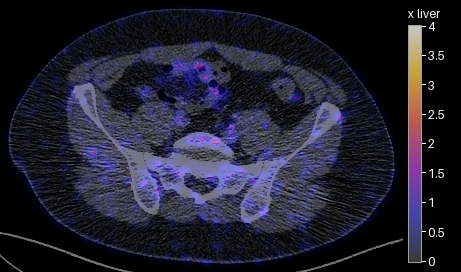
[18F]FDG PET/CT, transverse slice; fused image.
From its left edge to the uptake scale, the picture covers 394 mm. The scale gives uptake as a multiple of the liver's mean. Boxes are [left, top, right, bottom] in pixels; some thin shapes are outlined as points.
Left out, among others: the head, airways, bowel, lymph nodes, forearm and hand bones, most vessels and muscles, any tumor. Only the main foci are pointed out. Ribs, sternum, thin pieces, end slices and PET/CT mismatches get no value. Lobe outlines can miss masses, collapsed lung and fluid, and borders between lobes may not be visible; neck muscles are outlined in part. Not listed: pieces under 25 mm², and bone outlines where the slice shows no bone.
Pelvic level.
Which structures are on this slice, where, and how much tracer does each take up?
On this slice:
- Right iliac artery: [176, 110, 184, 117]
- Left iliac vein: [220, 127, 236, 143]
- Right iliac vein: [173, 118, 186, 131]
- Left deep back muscles: [203, 199, 236, 221]; mean uptake 0.2 times the liver's
- Right deep back muscles: [162, 195, 193, 220]; mean uptake 0.1 times the liver's
- Left gluteus maximus: [267, 187, 324, 226]; mean uptake 0.2 times the liver's
- Right gluteus maximus: [76, 167, 136, 220]; mean uptake 0.2 times the liver's
- Left gluteus medius: [276, 127, 339, 194]; mean uptake 0.2 times the liver's
- Right gluteus medius: [66, 107, 129, 181]; mean uptake 0.3 times the liver's
- Left iliopsoas: [234, 108, 316, 157]; mean uptake 0.2 times the liver's
- Right iliopsoas: [97, 96, 172, 149]; mean uptake 0.2 times the liver's
- Left ilium: outline 324,102 338,108 336,123 279,167 270,187 267,211 255,220 243,221 240,204 259,178 263,162 282,158 295,150 310,135; mean uptake 0.4 times the liver's
- Right ilium: outline 88,82 93,85 96,111 102,123 120,142 124,142 126,148 142,155 146,153 142,161 155,181 159,196 155,214 145,211 137,203 125,156 85,114 74,95 76,85; mean uptake 0.4 times the liver's
- Sacrum: [145, 153, 261, 203]; mean uptake 0.6 times the liver's
- Vertebra: [176, 132, 232, 155]; mean uptake 1.1 times the liver's